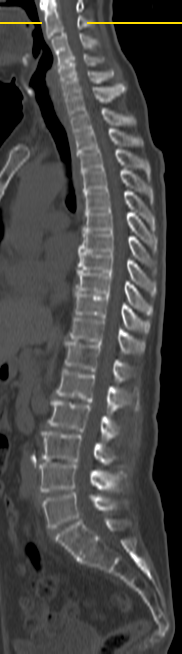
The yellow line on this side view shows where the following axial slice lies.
The slice is at C2.
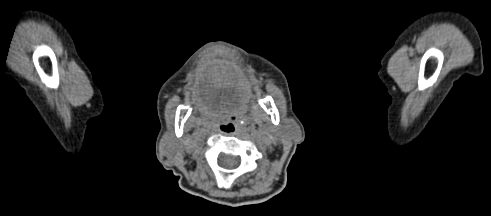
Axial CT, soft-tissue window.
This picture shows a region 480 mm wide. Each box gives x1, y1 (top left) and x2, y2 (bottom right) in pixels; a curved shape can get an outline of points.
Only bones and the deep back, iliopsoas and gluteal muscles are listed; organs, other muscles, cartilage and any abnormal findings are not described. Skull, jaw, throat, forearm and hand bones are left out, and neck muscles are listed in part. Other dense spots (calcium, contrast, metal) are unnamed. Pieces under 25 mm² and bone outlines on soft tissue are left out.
Labeled structures:
- C2 vertebra: x1=206 y1=136 x2=260 y2=187
- Left humerus: x1=418 y1=47 x2=443 y2=90
- Right humerus: x1=33 y1=44 x2=58 y2=88